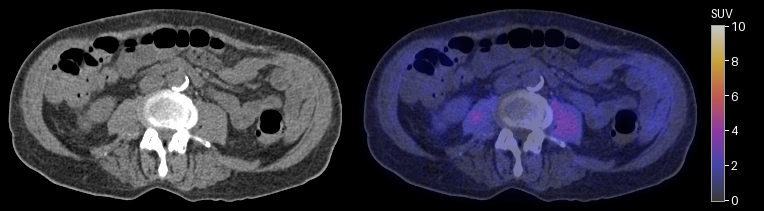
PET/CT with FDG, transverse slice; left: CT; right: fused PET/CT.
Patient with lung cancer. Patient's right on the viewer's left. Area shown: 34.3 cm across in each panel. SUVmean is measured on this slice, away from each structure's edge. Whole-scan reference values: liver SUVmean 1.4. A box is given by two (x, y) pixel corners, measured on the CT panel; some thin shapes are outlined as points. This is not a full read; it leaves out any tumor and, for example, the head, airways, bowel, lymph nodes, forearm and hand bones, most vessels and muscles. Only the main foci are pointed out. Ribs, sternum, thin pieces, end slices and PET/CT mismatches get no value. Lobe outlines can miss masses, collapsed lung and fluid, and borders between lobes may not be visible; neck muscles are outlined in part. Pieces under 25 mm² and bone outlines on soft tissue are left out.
Abdominal level.
[{"structure": "right kidney", "location": "(81, 97)-(114, 127)", "uptake": "SUVmean about 1.7, above the liver"}, {"structure": "aorta", "location": "(167, 71)-(188, 87)", "uptake": "SUVmean about 1.1, below the liver"}, {"structure": "inferior vena cava", "location": "(140, 74)-(163, 92)", "uptake": "SUVmean about 1.3, similar to the liver"}, {"structure": "left deep back muscles", "location": "(170, 149)-(225, 189)", "uptake": "SUVmean about 0.9"}, {"structure": "right deep back muscles", "location": "(103, 148)-(156, 185)", "uptake": "SUVmean about 0.8"}, {"structure": "left psoas", "location": "(198, 102)-(225, 142)", "uptake": "SUVmean about 2.8"}, {"structure": "right psoas", "location": "(107, 99)-(139, 133)", "uptake": "SUVmean about 2.3"}, {"structure": "vertebrae (parts of two levels)", "location": "outline (166, 89) (191, 100) (196, 109) (196, 122) (186, 132) (206, 140) (209, 145) (189, 138) (185, 152) (180, 152) (180, 140) (174, 136) (177, 129) (149, 121) (149, 117) (160, 117) (166, 110) (167, 103) (162, 98) (150, 101) and (140, 128)-(156, 148) and (149, 136)-(166, 175) and (169, 139)-(179, 150)"}]